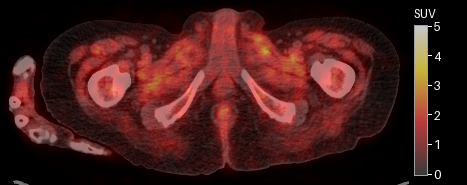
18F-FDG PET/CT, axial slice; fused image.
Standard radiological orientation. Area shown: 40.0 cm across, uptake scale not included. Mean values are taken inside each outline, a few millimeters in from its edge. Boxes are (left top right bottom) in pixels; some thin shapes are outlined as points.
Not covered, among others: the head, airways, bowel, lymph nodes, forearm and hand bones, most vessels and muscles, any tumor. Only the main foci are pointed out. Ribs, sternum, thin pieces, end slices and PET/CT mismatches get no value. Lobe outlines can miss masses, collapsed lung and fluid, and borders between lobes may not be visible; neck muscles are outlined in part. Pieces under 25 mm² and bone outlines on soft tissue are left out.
Pelvic level.
Outlined structures:
Left gluteus maximus: (261 105 349 150); SUVmean 1.0
Right gluteus maximus: (110 116 189 158); SUVmean 0.9
Left iliopsoas: (312 54 322 62)
Right iliopsoas: (119 62 128 68)
Left inferior pubic (ischiopubic) ramus and ischium: outline 242,69 267,94 294,105 291,121 279,121 262,110 242,79; SUVmean 1.5
Right inferior pubic (ischiopubic) ramus and ischium: outline 199,71 203,71 203,78 185,112 171,124 161,124 156,119 156,109 185,94; SUVmean 1.4
Left femur: (311 58 354 97); SUVmean 1.4
Right femur: (88 65 130 107); SUVmean 1.4